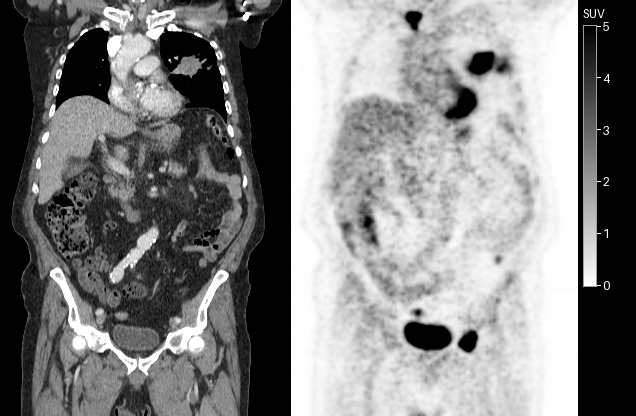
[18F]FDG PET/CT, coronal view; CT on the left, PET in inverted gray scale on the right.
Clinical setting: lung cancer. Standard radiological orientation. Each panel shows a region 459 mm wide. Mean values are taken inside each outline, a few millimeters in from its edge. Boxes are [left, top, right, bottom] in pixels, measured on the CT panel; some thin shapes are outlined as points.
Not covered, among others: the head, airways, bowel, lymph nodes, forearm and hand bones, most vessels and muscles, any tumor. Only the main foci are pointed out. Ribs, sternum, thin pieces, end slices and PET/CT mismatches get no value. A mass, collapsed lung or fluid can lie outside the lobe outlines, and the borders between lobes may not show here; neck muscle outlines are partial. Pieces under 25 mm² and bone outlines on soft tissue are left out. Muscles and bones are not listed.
The plane lies in the middle of the trunk.
Structures:
- Bladder: [113, 324, 158, 349]; peak above the display maximum of SUV 5
- Gallbladder: [62, 161, 84, 179]; mean SUV 1.6
- Liver: [37, 96, 138, 203] and [115, 146, 126, 160] and [151, 124, 160, 126]; mean SUV 2.2
- Lower lobe of the left lung: outline 218,79 220,79 222,88 225,121 221,114 213,108 208,106 188,106 199,101 207,93 208,84; mean SUV 0.5
- Lower lobe of the right lung: [56, 96, 72, 106]
- Middle lobe of the right lung: [57, 75, 110, 102]; mean SUV 0.5
- Upper lobe of the left lung: [160, 32, 213, 70] and [169, 71, 220, 104]; mean SUV 0.7
- Upper lobe of the right lung: [62, 28, 109, 78]; mean SUV 0.5
- Pancreas: [112, 178, 134, 201] and [167, 163, 185, 177]; mean SUV 1.7
- Stomach with its contents: [152, 124, 180, 149]; mean SUV 2.3
- Heart muscle: outline 163,84 171,84 179,92 182,97 182,106 171,117 157,119 149,115 149,112 166,112 170,111 174,106 174,97 165,89 162,89; above the display maximum of SUV 5
- Left atrium: [140, 84, 159, 108]; mean SUV 1.9
- Right atrium: [106, 84, 137, 113]; mean SUV 1.6
- Left ventricle: [148, 88, 173, 111]; mean SUV 3.8
- Aorta: [115, 37, 150, 81] and [131, 227, 157, 254] and [136, 84, 142, 89]; mean SUV 1.6
- Left common iliac artery: [130, 259, 136, 265]
- Left external iliac artery: [174, 317, 179, 321]
- Right iliac artery: [111, 257, 132, 282]; mean SUV 1.4
- Right external iliac artery: [96, 307, 102, 314]
- Left external iliac or femoral vein: [169, 319, 177, 329]
- Right iliac or femoral vein: [96, 313, 105, 325]
- IVC: [130, 116, 135, 121]
- Portal or splenic vein: [107, 157, 129, 175] and [97, 135, 104, 141] and [158, 167, 165, 171]; mean SUV 1.9
- Pulmonary artery: [132, 56, 156, 76]; mean SUV 1.9
Increased uptake in the left lung field, in or next to the upper lobe of the left lung covers [174, 51, 218, 76] (peak above the display maximum of SUV 5). A focus of increased uptake lies in the left pelvic bone, at [167, 332, 185, 351]; peak above the display maximum of SUV 5. There is a focus of increased uptake at the edge of the right clavicle (peak above the display maximum of SUV 5), at [114, 11, 131, 31]. A focus of increased uptake lies in the chest, left of the midline, next to the pulmonary artery, at [155, 69, 161, 78]; SUV up to 3.6 here.
Further areas of uptake in the abdomen or pelvis: [73, 215, 81, 228], [80, 236, 84, 241] and [124, 309, 128, 314]; brightest of these: peak above the display maximum of SUV 5.